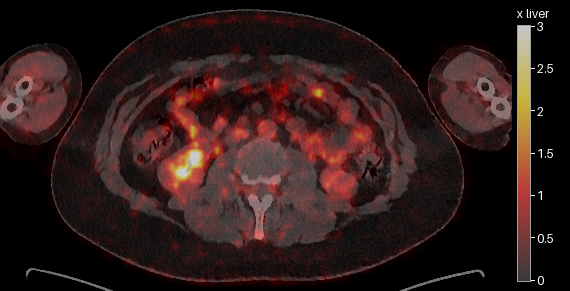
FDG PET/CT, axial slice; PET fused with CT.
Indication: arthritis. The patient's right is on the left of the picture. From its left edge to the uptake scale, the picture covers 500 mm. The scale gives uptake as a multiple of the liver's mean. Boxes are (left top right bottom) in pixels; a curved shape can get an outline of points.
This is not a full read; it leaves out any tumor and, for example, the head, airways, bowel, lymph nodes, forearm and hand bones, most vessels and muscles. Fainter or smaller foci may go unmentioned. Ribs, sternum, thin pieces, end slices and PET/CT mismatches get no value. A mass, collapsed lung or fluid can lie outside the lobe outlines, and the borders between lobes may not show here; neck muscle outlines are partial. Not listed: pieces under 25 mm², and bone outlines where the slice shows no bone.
Abdominal level.
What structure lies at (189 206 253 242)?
Right deep back muscles, mean uptake 0.2 times the liver's.
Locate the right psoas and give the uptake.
At (206 152 234 194); mean uptake 0.3 times the liver's.
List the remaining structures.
Left deep back muscles: (266 202 330 243); mean uptake 0.2 times the liver's
Left psoas: (286 152 314 192); mean uptake 0.2 times the liver's
Aorta: (258 118 277 137); mean uptake 0.8 times the liver's
Right kidney: (158 148 201 191); mean uptake 1.6 times the liver's
Vertebrae (parts of two levels): (242 138 280 154) and (249 195 272 239)
Inferior vena cava: (232 129 251 140)
Left kidney: (321 169 357 194)
Increased uptake in or close to the right kidney lies at (175 150 201 178); peak above 3 times the liver's mean, the top of the scale.